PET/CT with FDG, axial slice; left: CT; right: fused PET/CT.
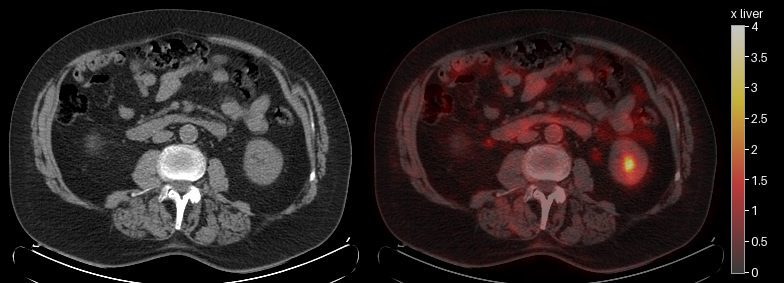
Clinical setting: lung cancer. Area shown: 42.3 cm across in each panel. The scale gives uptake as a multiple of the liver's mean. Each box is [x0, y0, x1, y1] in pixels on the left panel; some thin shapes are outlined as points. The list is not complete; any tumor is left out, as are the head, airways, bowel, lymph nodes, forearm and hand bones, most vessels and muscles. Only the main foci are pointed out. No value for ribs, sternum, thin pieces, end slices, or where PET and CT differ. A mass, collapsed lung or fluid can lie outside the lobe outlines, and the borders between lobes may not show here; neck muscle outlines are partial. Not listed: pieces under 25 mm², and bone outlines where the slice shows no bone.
Abdomen.
The left kidney is at [244, 139, 283, 184], mean uptake 1.3 times the liver's. Right kidney at [87, 136, 96, 147]. Aorta, [179, 124, 197, 142], mean uptake 0.8 times the liver's. Inferior vena cava at [153, 130, 171, 142]. The left deep back muscles are at [186, 203, 245, 243], mean uptake 0.3 times the liver's. Right deep back muscles, [116, 200, 172, 236], mean uptake 0.4 times the liver's. Left psoas [208, 160, 226, 192]: mean uptake 0.3 times the liver's. The right psoas is at [134, 151, 157, 187], mean uptake 0.4 times the liver's. Vertebrae (parts of two levels): outline 172,146 184,146 184,148 170,153 167,156 165,162 167,168 165,173 160,167 160,156 166,148 and [175, 152, 204, 180] and [168, 173, 181, 176] and [159, 186, 169, 200] and [193, 188, 199, 201] and outline 170,191 176,193 181,200 192,191 196,200 192,201 189,198 187,200 179,228 175,227 177,207 175,200 169,196. Left rib at [310, 173, 314, 180].
Increased uptake in or close to the left kidney lies at [259, 157, 268, 171]; peak uptake 3.7 times the liver's mean.